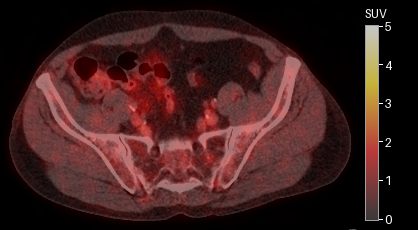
18F-FDG PET/CT, axial view; fused image.
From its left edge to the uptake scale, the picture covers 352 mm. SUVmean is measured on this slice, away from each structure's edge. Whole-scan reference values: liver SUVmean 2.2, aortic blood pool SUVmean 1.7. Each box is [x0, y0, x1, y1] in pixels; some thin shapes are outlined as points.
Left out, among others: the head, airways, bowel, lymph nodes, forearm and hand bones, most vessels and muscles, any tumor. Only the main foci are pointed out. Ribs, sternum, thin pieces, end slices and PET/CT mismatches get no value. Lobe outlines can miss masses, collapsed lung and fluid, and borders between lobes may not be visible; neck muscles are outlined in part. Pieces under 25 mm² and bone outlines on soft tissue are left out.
Pelvic level.
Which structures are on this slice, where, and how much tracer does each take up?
[{"structure": "left iliac artery", "location": "[212, 98, 216, 106]"}, {"structure": "right iliac artery", "location": "[129, 103, 136, 109]"}, {"structure": "left iliac vein", "location": "[206, 112, 219, 125]"}, {"structure": "right iliac vein", "location": "[131, 113, 140, 125]"}, {"structure": "left paraspinal muscles", "location": "[187, 190, 210, 205]"}, {"structure": "right paraspinal muscles", "location": "[147, 190, 174, 206]", "uptake": "mean SUV 0.7"}, {"structure": "left gluteus maximus", "location": "[227, 156, 308, 202]", "uptake": "mean SUV 0.6"}, {"structure": "right gluteus maximus", "location": "[46, 167, 137, 209]", "uptake": "mean SUV 0.5"}, {"structure": "left gluteus medius", "location": "outline 312,86 322,98 323,122 319,137 302,148 275,155 254,168 248,168 246,164 252,152 300,115", "uptake": "mean SUV 0.7"}, {"structure": "right gluteus medius", "location": "outline 27,109 36,112 49,132 96,156 106,174 100,177 86,174 41,157 27,142 24,131", "uptake": "mean SUV 0.7"}, {"structure": "left gluteus minimus", "location": "outline 297,72 302,72 307,79 299,111 290,122 271,131 288,111", "uptake": "mean SUV 0.7"}, {"structure": "right gluteus minimus", "location": "outline 38,93 51,115 79,143 58,135 46,125 35,98", "uptake": "mean SUV 0.8"}, {"structure": "left iliopsoas muscle", "location": "[217, 63, 285, 123]", "uptake": "mean SUV 0.7"}, {"structure": "right iliopsoas muscle", "location": "[60, 87, 128, 131]", "uptake": "mean SUV 0.8"}, {"structure": "left iliac bone", "location": "outline 288,56 299,61 299,68 294,76 287,111 276,125 257,139 236,179 223,188 218,178 221,161 231,140 229,130 256,123 271,109 286,75", "uptake": "mean SUV 1.1"}, {"structure": "right iliac bone", "location": "outline 43,73 48,73 63,105 81,126 98,133 120,135 120,143 136,178 133,192 118,182 93,146 70,134 58,123 43,90 37,86 37,79", "uptake": "mean SUV 1.1"}, {"structure": "sacrum", "location": "[121, 130, 230, 192]", "uptake": "mean SUV 1.0"}]